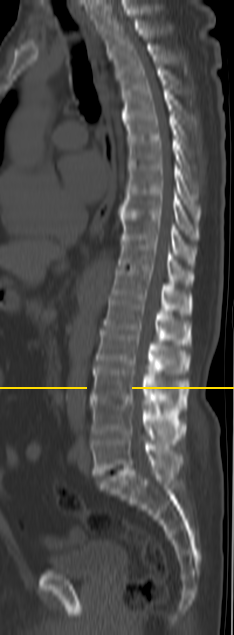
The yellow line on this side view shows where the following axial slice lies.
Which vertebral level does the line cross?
The slice is at L3.
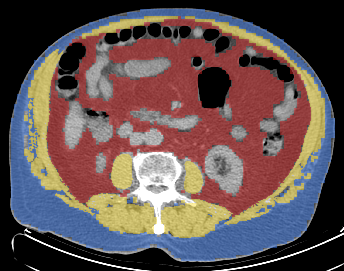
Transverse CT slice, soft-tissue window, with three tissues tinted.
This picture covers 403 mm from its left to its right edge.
Body composition at L3:
Red: visceral fat, 315 cm²
Blue: subcutaneous fat, 205 cm²
Yellow: skeletal muscle, 159 cm²